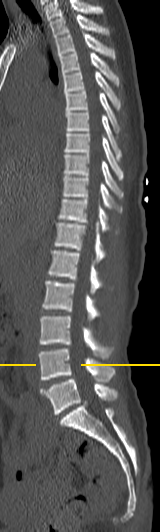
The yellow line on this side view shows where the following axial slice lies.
The slice is at L4.
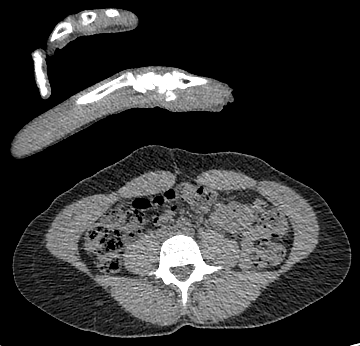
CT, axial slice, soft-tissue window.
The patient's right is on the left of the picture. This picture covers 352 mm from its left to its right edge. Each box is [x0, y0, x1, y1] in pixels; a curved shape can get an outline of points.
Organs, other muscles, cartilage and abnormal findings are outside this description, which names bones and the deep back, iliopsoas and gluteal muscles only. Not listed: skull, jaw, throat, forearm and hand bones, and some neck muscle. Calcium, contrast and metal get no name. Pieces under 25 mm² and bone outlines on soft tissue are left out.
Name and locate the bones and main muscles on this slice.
L4 at outline 176,235 192,238 202,262 218,268 203,273 199,281 187,286 184,304 179,286 173,282 167,284 154,273 160,267 163,243. Left paraspinal muscles at [191, 274, 255, 319]. The right paraspinal muscles are at [116, 283, 179, 322]. The left psoas muscle is at [200, 231, 236, 265]. Right psoas muscle: [123, 232, 159, 271].